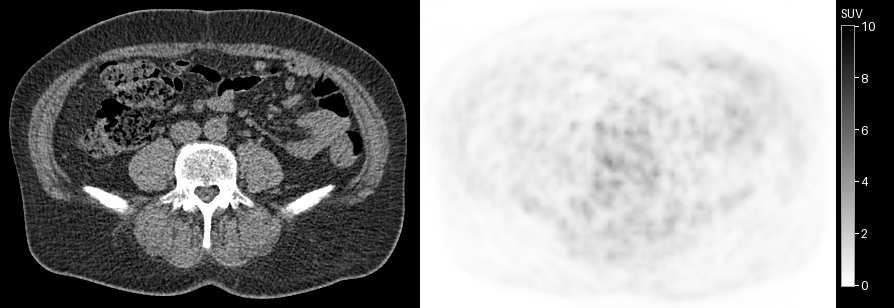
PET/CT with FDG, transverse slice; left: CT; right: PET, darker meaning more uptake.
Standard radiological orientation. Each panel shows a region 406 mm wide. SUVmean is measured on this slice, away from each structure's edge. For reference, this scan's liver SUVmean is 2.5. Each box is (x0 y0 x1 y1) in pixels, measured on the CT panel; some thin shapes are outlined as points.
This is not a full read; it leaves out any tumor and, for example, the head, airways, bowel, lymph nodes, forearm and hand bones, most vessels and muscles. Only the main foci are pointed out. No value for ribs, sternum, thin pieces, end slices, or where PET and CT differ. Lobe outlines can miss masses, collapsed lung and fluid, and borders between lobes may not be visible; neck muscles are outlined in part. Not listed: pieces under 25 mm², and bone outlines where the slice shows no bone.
Lower abdomen, at the iliac crests.
Aorta (203 117 227 139): SUVmean 2.0, below the liver. The inferior vena cava is at (171 120 201 141), SUVmean 2.2, similar to the liver. The left deep back muscles are at (214 208 278 264), SUVmean 1.3. Right deep back muscles (136 209 201 264): SUVmean 1.2. The left psoas is at (237 145 279 191), SUVmean 1.0. Right psoas, (130 140 175 188), SUVmean 1.1. Left ilium: outline 328,185 333,185 332,190 316,204 292,216 283,213 282,208 296,198. Right ilium at (83 185 130 211). Vertebra, outline 196,143 221,146 232,154 236,188 252,202 250,205 239,202 236,207 230,202 226,207 217,205 210,215 207,247 203,245 205,219 199,206 193,204 183,208 182,204 174,208 172,202 162,201 162,197 176,188 177,157 185,146, SUVmean 2.1.